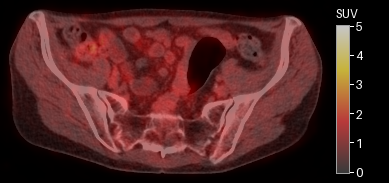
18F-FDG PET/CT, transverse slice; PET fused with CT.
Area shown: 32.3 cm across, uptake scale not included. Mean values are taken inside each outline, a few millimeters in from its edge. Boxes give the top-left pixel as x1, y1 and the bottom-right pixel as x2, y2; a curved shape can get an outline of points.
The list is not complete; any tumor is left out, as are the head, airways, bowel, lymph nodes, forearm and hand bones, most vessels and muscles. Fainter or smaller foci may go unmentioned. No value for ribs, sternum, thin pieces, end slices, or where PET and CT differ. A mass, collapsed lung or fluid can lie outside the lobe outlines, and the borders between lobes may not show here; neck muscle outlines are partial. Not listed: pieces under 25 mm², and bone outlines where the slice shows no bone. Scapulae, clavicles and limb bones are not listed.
Pelvis.
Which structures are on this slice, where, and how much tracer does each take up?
Anatomy and uptake:
Right iliac artery: x1=112 y1=69 x2=119 y2=77
Left iliac vein: x1=215 y1=84 x2=228 y2=95
Right iliac vein: x1=109 y1=76 x2=117 y2=86
Left deep back muscles: x1=169 y1=153 x2=197 y2=165
Right deep back muscles: x1=126 y1=149 x2=157 y2=165; SUVmean about 0.8
Left gluteus maximus: x1=238 y1=119 x2=282 y2=154; SUVmean about 0.7
Right gluteus maximus: outline 37,101 47,102 73,119 107,151 97,151 51,128 38,114; SUVmean about 0.7
Left gluteus medius: outline 302,41 308,42 316,62 307,91 290,108 269,115 245,132 246,122 258,102 300,68 298,45; SUVmean about 0.8
Right gluteus medius: outline 20,42 27,47 40,74 59,85 76,102 83,120 41,97 29,86 15,60; SUVmean about 0.9
Left gluteus minimus: x1=285 y1=45 x2=299 y2=78
Right gluteus minimus: outline 32,29 36,32 40,57 56,78 43,74 32,57 29,43 29,32
Left iliopsoas: x1=220 y1=30 x2=282 y2=92; SUVmean about 0.9
Right iliopsoas: x1=51 y1=38 x2=110 y2=86; SUVmean about 1.0
Left hip bone: outline 288,17 298,18 301,23 289,37 286,71 254,104 234,149 217,163 213,162 210,157 218,145 233,98 258,91 278,70; SUVmean about 1.0
Right hip bone: outline 33,11 43,14 49,51 57,68 73,83 99,92 114,151 96,139 73,92 47,66 37,23 29,17; SUVmean about 0.9
Sacrum: x1=101 y1=92 x2=229 y2=157; SUVmean about 0.9